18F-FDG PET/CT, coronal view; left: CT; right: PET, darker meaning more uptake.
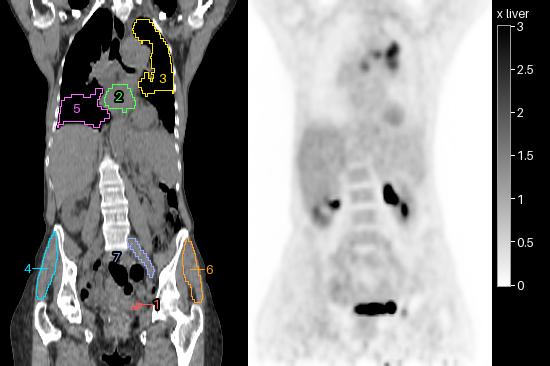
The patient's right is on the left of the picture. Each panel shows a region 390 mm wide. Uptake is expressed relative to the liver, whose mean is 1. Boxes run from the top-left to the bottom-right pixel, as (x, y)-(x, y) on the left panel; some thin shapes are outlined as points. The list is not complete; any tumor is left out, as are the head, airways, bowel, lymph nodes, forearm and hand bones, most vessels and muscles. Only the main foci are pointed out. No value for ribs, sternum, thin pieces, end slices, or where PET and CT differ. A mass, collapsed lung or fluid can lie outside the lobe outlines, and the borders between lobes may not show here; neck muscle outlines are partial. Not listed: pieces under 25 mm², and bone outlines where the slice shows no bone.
The plane lies in the middle of the trunk.
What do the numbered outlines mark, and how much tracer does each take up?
1: urinary bladder
2: left atrium, mean uptake 0.8 times the liver's
3: left upper lobe, mean uptake 0.3 times the liver's
4: right gluteus medius, mean uptake 0.4 times the liver's
5: right lower lobe, mean uptake 0.3 times the liver's
6: left gluteus medius, mean uptake 0.3 times the liver's
7: left iliac vein, mean uptake 0.7 times the liver's
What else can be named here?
Left kidney: (144, 185)-(163, 224); mean uptake 1.6 times the liver's
Right kidney: (62, 191)-(83, 230); mean uptake 1.3 times the liver's
Liver: (51, 125)-(99, 205); mean uptake on this slice 1.0 times the whole liver's mean
Left lower lobe: (148, 91)-(173, 130); mean uptake 0.3 times the liver's
Right middle lobe: (61, 75)-(96, 99); mean uptake 0.2 times the liver's
Right upper lobe: (63, 9)-(111, 74); mean uptake 0.2 times the liver's
Spleen: (140, 131)-(176, 184); mean uptake 0.8 times the liver's
Stomach: (128, 135)-(143, 165)
Myocardium: (133, 106)-(155, 127)
Aorta: (110, 119)-(124, 159) and (124, 38)-(141, 52); mean uptake 0.8 times the liver's
Right iliac vein: outline (99, 235) (101, 235) (102, 240) (98, 252) (96, 256) (91, 257) (84, 271) (84, 257)
Pulmonary artery: (93, 66)-(114, 77) and (129, 59)-(141, 68); mean uptake 0.8 times the liver's
Left gluteus minimus: (175, 260)-(188, 302)
Right gluteus minimus: (53, 263)-(61, 299)
Left psoas: outline (126, 181) (129, 181) (138, 205) (146, 219) (151, 241) (151, 249) (148, 252) (139, 243) (136, 228) (130, 215) (130, 200) (127, 199) (125, 190); mean uptake 0.3 times the liver's
Left iliopsoas: (155, 241)-(176, 271); mean uptake 0.3 times the liver's
Right psoas: (81, 191)-(99, 246); mean uptake 0.3 times the liver's
Right iliopsoas: (64, 235)-(80, 262); mean uptake 0.4 times the liver's
Left ilium and acetabulum: outline (181, 228) (185, 228) (187, 237) (182, 244) (174, 269) (175, 287) (179, 296) (177, 299) (167, 299) (166, 302) (162, 302) (160, 309) (165, 318) (155, 318) (152, 321) (152, 310) (158, 293) (159, 278) (163, 269) (169, 265) (175, 256) (177, 235); mean uptake 0.5 times the liver's
Left inferior pubic (ischiopubic) ramus: (140, 332)-(145, 343)
Right ilium and acetabulum: (53, 225)-(80, 321); mean uptake 0.6 times the liver's
Right inferior pubic (ischiopubic) ramus and ischium: (85, 328)-(92, 340)
Sacrum: (114, 253)-(118, 256)
Left clavicle: (160, 13)-(165, 18)
Right clavicle: (73, 9)-(79, 18)
Left femur: (158, 294)-(202, 365); mean uptake 0.3 times the liver's
Right femur: (34, 303)-(60, 346); mean uptake 0.4 times the liver's
Left humerus: (188, 0)-(212, 27)
Right humerus: (30, 0)-(54, 27); mean uptake 0.3 times the liver's
Right scapula: (59, 13)-(65, 21)
Vertebrae (parts of 7 levels): (114, 0)-(132, 8) and (117, 9)-(129, 18) and (101, 160)-(111, 165) and (100, 166)-(121, 187) and (100, 188)-(126, 205) and (102, 206)-(129, 227) and (103, 228)-(128, 249); mean uptake 0.8 times the liver's
Right ribs: outline (97, 0) (104, 0) (104, 2) (102, 2) (101, 5) (98, 5) (97, 8) (94, 9) (94, 12) (92, 13) (88, 21) (85, 22) (83, 27) (83, 22) (85, 21) (89, 13) (92, 12) (93, 6) (95, 5) and (70, 38)-(72, 43) and (62, 59)-(63, 65) and (59, 78)-(61, 83) and (57, 94)-(59, 102) and (55, 106)-(58, 118) and (53, 122)-(56, 130) and (49, 138)-(52, 146) and (46, 156)-(47, 165) and (50, 181)-(52, 187)
Left ribs: (136, 0)-(140, 2) and (153, 22)-(161, 33) and (169, 44)-(170, 52) and (173, 66)-(175, 74) and (174, 81)-(175, 90) and (174, 100)-(177, 108) and (175, 116)-(178, 124) and (174, 128)-(177, 137) and (175, 144)-(178, 152) and (178, 160)-(180, 168) and (177, 181)-(178, 190)
On PET there is increased uptake at (106, 300)-(148, 315), in or next to the urinary bladder (peak over 3 x liver, where the scale ends). On PET there is increased uptake at (136, 185)-(159, 218), in or next to the left kidney (peak over 3 x liver, where the scale ends). Increased uptake in or close to the right kidney lies at (81, 200)-(91, 209); peak over 3 x liver, where the scale ends.
A focus of increased uptake lies in the chest, left of the midline, next to the left upper lobe and the aorta, at (124, 41)-(151, 68); peak uptake 2.9 times the liver's mean. A focus of increased uptake lies in the chest, near the midline, next to the pulmonary artery, at (114, 63)-(120, 68); peak uptake 1.7 times the liver's mean.